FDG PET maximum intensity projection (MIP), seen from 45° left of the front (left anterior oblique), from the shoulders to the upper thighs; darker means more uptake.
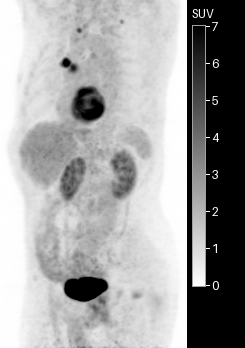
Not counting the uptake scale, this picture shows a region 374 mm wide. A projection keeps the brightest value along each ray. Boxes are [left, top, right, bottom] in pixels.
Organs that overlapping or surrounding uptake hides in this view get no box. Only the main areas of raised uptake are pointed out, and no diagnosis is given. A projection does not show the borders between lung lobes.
Heart [53, 80, 106, 128]: peak above SUV 7, the top of the scale. The liver is at [17, 121, 85, 197], projected value about SUV 2.5. Spleen [113, 123, 153, 164]: projected value about SUV 1.9. The left kidney is at [104, 150, 139, 207], peak SUV 4.9 in this picture. Right kidney [57, 155, 90, 210]: peak SUV 5.5 in this picture. The urinary bladder is at [61, 272, 109, 303], peak above SUV 7, the top of the scale.
Focal uptake in the right lung field, in or next to the right upper lobe, at [59, 57, 78, 74]: peak above SUV 7, the top of the scale. A focus of increased uptake lies in the right lung field, in or next to the right upper lobe, at [75, 27, 82, 33]; peak SUV 5.5 in this picture.